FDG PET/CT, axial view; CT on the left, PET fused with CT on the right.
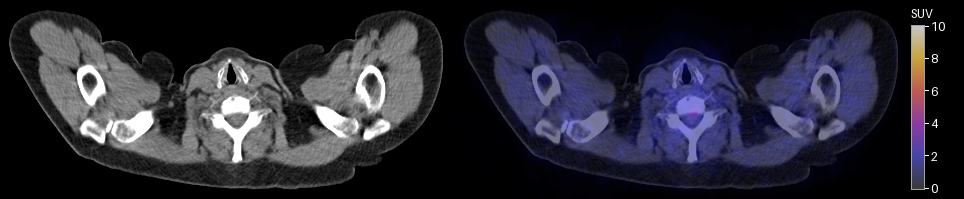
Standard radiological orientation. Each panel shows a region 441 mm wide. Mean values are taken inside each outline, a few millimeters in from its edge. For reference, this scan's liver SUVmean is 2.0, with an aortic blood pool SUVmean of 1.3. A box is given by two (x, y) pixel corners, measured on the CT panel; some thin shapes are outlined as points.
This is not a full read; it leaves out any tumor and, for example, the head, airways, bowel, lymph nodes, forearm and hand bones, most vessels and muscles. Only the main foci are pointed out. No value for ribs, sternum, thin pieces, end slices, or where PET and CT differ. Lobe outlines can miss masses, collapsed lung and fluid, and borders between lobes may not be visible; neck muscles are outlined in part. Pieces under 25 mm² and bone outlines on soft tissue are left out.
Lower neck.
Outlined structures:
Left paraspinal muscles (part): (244, 128)-(268, 155); mean SUV 1.2
Right paraspinal muscles (part): (203, 130)-(229, 155); mean SUV 1.4
Left clavicle: (314, 104)-(357, 135); mean SUV 0.9
Right clavicle: (112, 109)-(153, 141); mean SUV 1.1
Left humerus: (353, 66)-(385, 115); mean SUV 0.8
Right humerus: (78, 65)-(106, 107); mean SUV 0.9
Left scapula: (365, 119)-(389, 140)
Right scapula: (80, 113)-(113, 143)
Cervical vertebrae (parts of two levels): (223, 96)-(248, 110) and (241, 106)-(248, 112) and outline (264, 108) (269, 112) (246, 131) (240, 140) (240, 159) (233, 161) (235, 140) (223, 127) (213, 124) (203, 114) (219, 114) (237, 130) (250, 113)